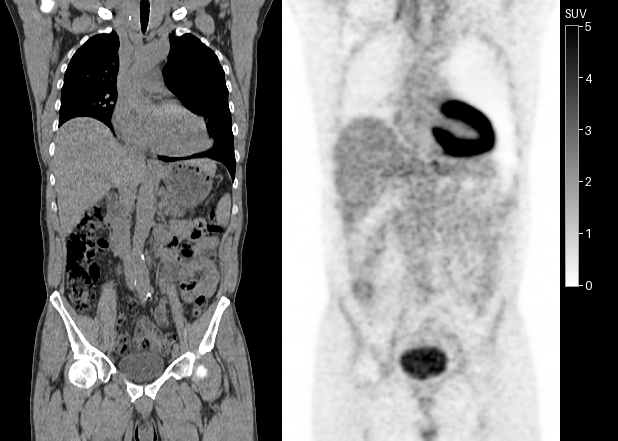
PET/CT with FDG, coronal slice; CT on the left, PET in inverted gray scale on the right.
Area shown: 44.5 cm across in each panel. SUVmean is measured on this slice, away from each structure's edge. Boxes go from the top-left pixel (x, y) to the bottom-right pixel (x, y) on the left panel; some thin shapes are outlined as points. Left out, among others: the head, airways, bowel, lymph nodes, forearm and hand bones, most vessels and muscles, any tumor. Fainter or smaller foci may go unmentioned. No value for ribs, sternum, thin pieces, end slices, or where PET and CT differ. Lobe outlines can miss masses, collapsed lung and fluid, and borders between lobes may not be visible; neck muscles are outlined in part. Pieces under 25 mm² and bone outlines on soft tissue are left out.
The plane lies in the middle of the trunk.
[{"structure": "left adrenal gland", "location": "(160, 210) to (163, 219)"}, {"structure": "urinary bladder", "location": "(119, 353) to (163, 378)", "uptake": "peak above SUV 5, the top of the scale"}, {"structure": "liver", "location": "(53, 118) to (145, 235) and (194, 158) to (215, 174)", "uptake": "SUVmean 2.1"}, {"structure": "left lower lobe", "location": "outline (215, 135) (228, 137) (229, 148) (231, 137) (234, 158) (232, 179) (227, 165) (222, 160) (214, 159) (208, 155) (188, 157) (192, 154) (209, 152) (215, 143) and (160, 158) to (176, 160)"}, {"structure": "right lower lobe", "location": "(96, 118) to (112, 130)"}, {"structure": "right middle lobe", "location": "(59, 88) to (116, 123)", "uptake": "SUVmean 0.6, well below the liver"}, {"structure": "left upper lobe", "location": "(163, 34) to (231, 136)", "uptake": "SUVmean 0.3, well below the liver"}, {"structure": "right upper lobe", "location": "(61, 32) to (118, 95)", "uptake": "SUVmean 0.5, well below the liver"}, {"structure": "pancreas", "location": "(164, 193) to (184, 217)", "uptake": "SUVmean 1.6, below the liver"}, {"structure": "spleen", "location": "(215, 193) to (231, 224)", "uptake": "SUVmean 1.5, below the liver"}, {"structure": "stomach", "location": "(155, 160) to (212, 205)", "uptake": "SUVmean 1.5, below the liver"}, {"structure": "left thyroid lobe", "location": "(148, 0) to (162, 27)", "uptake": "SUVmean 2.2, similar to the liver"}, {"structure": "right thyroid lobe", "location": "(131, 4) to (139, 29)", "uptake": "SUVmean 2.5, above the liver"}, {"structure": "myocardium", "location": "outline (163, 101) (177, 101) (187, 109) (205, 118) (212, 135) (210, 149) (199, 153) (186, 153) (185, 155) (172, 155) (171, 153) (158, 151) (153, 131) (158, 133) (163, 145) (169, 150) (177, 150) (178, 152) (199, 150) (204, 148) (207, 143) (205, 129) (196, 117) (177, 108) (162, 110) (160, 105)", "uptake": "above SUV 5, the top of the scale"}, {"structure": "right atrium", "location": "(112, 101) to (151, 147)", "uptake": "SUVmean 1.7, below the liver"}, {"structure": "left ventricle", "location": "(148, 109) to (206, 151)", "uptake": "above SUV 5, the top of the scale"}, {"structure": "right ventricle", "location": "(152, 139) to (155, 147)"}, {"structure": "aorta", "location": "(131, 180) to (155, 286) and (125, 41) to (169, 113)", "uptake": "SUVmean 1.7, below the liver"}, {"structure": "left common iliac artery", "location": "(148, 289) to (152, 296)"}, {"structure": "left external iliac artery", "location": "(173, 343) to (177, 348)"}, {"structure": "right common iliac artery", "location": "(138, 293) to (147, 303)"}, {"structure": "right iliac artery", "location": "(111, 330) to (114, 339)"}, {"structure": "left external iliac or femoral vein", "location": "(171, 347) to (177, 357)"}, {"structure": "right iliac vein", "location": "(107, 340) to (113, 352)"}, {"structure": "inferior vena cava", "location": "(117, 184) to (135, 286) and (126, 143) to (143, 157)", "uptake": "SUVmean 1.7, below the liver"}, {"structure": "pulmonary artery", "location": "(140, 71) to (162, 91)", "uptake": "SUVmean 1.6, below the liver"}, {"structure": "left gluteus medius", "location": "(227, 332) to (234, 350)"}, {"structure": "right gluteus medius", "location": "(40, 319) to (53, 365)", "uptake": "SUVmean 0.5"}, {"structure": "left gluteus minimus", "location": "(216, 312) to (229, 357)", "uptake": "SUVmean 0.6"}, {"structure": "right gluteus minimus", "location": "(53, 310) to (67, 359)", "uptake": "SUVmean 0.6"}, {"structure": "left iliopsoas", "location": "outline (167, 287) (172, 289) (175, 307) (186, 325) (198, 319) (213, 302) (217, 306) (195, 348) (190, 348) (189, 350) (181, 350) (180, 348) (180, 336) (178, 335) (174, 308) (167, 294) and (199, 373) to (218, 401)", "uptake": "SUVmean 0.7"}, {"structure": "right iliopsoas", "location": "(66, 283) to (114, 350) and (67, 392) to (81, 412)", "uptake": "SUVmean 0.7"}, {"structure": "left hip bone", "location": "outline (187, 351) (193, 353) (195, 357) (191, 362) (190, 374) (179, 378) (168, 376) (155, 392) (153, 399) (148, 397) (145, 393) (145, 387) (161, 377) (171, 362)", "uptake": "SUVmean 1.4"}, {"structure": "left ilium", "location": "outline (221, 297) (228, 298) (229, 303) (218, 319) (212, 348) (203, 354) (197, 354) (199, 345) (216, 312)", "uptake": "SUVmean 1.3"}, {"structure": "right ilium and acetabulum", "location": "outline (54, 291) (57, 291) (64, 309) (81, 335) (113, 364) (114, 374) (105, 382) (99, 378) (96, 367) (94, 369) (86, 361) (77, 361) (73, 357) (66, 325) (50, 299)", "uptake": "SUVmean 1.3"}, {"structure": "right pubic bone", "location": "(126, 383) to (141, 401)", "uptake": "SUVmean 1.7"}, {"structure": "left clavicle", "location": "(173, 8) to (185, 20)", "uptake": "SUVmean 0.9"}, {"structure": "right clavicle", "location": "(98, 8) to (110, 20)", "uptake": "SUVmean 0.8"}, {"structure": "left femur", "location": "(196, 364) to (206, 378)"}, {"structure": "right femur", "location": "(68, 360) to (96, 387)", "uptake": "SUVmean 0.7"}, {"structure": "right humerus", "location": "(40, 0) to (53, 12)"}, {"structure": "right ribs", "location": "(99, 28) to (110, 33) and (80, 36) to (86, 44) and (68, 49) to (74, 57) and (61, 64) to (66, 72) and (57, 81) to (62, 87) and (56, 99) to (59, 110) and (53, 120) to (57, 130) and (50, 143) to (53, 155) and (50, 175) to (53, 183) and (52, 203) to (55, 209)"}, {"structure": "left ribs", "location": "(176, 28) to (189, 35) and (201, 38) to (208, 46) and (215, 51) to (221, 59) and (223, 66) to (228, 74) and (225, 81) to (231, 91) and (229, 101) to (232, 112) and (232, 124) to (237, 134) and (234, 150) to (238, 160) and (233, 178) to (236, 187) and (232, 205) to (236, 211)"}]
A focus of increased uptake lies in the lower neck, right of the midline, at (114, 6) to (118, 18); peak SUV 3.4 in this picture.